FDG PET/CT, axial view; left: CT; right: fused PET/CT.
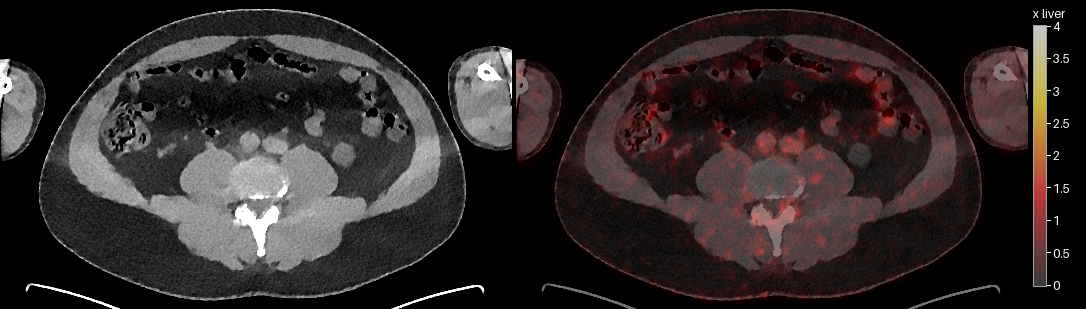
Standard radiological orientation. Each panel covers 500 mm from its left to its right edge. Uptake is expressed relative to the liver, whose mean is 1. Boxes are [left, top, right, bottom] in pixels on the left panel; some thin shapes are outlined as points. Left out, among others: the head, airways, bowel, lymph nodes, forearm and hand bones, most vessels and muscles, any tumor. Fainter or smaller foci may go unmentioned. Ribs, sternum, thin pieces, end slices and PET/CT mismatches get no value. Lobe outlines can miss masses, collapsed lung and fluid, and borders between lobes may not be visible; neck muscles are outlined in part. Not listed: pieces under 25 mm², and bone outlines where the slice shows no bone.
Abdomen.
The aorta is at [249, 134, 258, 149]. IVC: [235, 136, 251, 152]. Left paraspinal muscles, [268, 215, 336, 267], about 0.3 x liver. The right paraspinal muscles are at [181, 218, 253, 267], about 0.3 x liver. Left psoas muscle, [284, 147, 333, 200], about 0.3 x liver. The right psoas muscle is at [183, 149, 231, 203], about 0.2 x liver. The vertebrae (parts of two levels) are at [233, 205, 246, 221] and [270, 206, 280, 215] and outline 245,209 258,222 269,209 277,216 277,221 264,231 263,254 258,254 258,243 252,228 239,219, about 0.5 x liver.